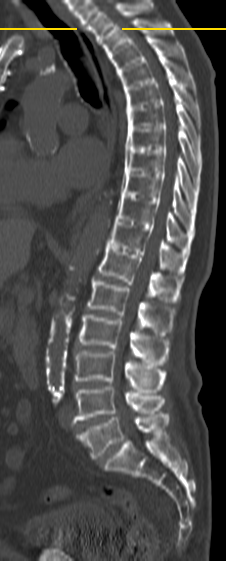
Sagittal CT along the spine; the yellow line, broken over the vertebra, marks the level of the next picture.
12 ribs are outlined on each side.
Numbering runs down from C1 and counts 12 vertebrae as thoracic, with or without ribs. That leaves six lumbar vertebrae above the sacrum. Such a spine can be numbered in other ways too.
The line crosses the T2 vertebral body.
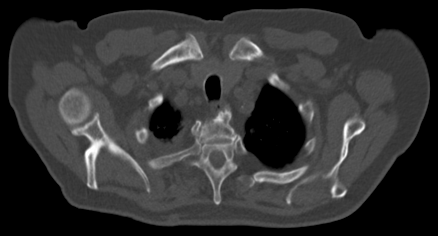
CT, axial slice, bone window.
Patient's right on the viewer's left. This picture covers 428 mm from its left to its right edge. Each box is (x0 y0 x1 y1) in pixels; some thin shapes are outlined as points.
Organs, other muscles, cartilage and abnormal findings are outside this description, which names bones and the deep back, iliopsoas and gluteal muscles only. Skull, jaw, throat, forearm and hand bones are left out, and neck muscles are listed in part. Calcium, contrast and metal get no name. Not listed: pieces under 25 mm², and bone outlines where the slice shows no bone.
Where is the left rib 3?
At (236 136 245 153) and (305 139 314 153).
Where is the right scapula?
Outline 94,111 104,129 116,137 118,146 148,179 149,194 144,179 131,163 105,151 98,155 95,164 97,187 87,185 83,156 89,141 84,136 73,134 71,129 84,124.
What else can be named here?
Right humerus: (58 88 94 129)
Right rib 1: (148 94 162 110)
Left scapula: outline 354,114 364,121 365,127 350,140 347,156 337,174 345,193 333,197 330,180 317,179 299,185 287,204 286,196 296,183 315,171 327,173 337,161 343,124
Right paraspinal muscles: (175 168 210 198)
Right rib 2: (135 128 147 142) and (191 122 198 134)
Left rib 1: (268 74 288 90)
Left rib 2: (298 102 313 121)
Part of T3: outline 204,144 231,144 232,161 237,165 218,187 220,201 217,204 213,203 213,188 206,173 200,167 184,164 187,159 197,159
T2: (198 110 235 143)
Left rib 4: (252 166 307 182)
Left paraspinal muscles: (223 177 251 201)
Left clavicle: (229 38 266 60)
Part of T4: (239 176 254 186)
Right rib 3: outline 195,143 197,150 194,154 162,167 152,167 149,164 151,160 186,150
Right clavicle: (151 35 202 70)